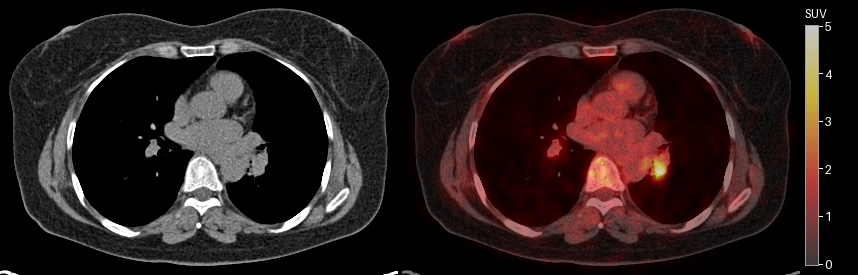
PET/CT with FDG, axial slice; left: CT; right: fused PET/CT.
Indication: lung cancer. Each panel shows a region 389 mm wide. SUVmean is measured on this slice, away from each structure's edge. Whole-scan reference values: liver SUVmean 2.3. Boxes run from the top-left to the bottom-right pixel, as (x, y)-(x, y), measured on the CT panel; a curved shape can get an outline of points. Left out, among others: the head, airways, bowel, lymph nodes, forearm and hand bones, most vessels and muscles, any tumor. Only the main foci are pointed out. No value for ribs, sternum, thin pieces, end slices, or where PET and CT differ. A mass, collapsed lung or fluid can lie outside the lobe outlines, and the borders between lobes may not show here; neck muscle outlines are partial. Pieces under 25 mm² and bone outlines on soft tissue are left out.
The slice passes through the chest.
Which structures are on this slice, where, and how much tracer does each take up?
[{"structure": "left lower lobe", "location": "(227, 172)-(305, 223)", "uptake": "SUVmean 0.5, well below the liver"}, {"structure": "right lower lobe", "location": "(73, 147)-(191, 226)", "uptake": "SUVmean 0.4, well below the liver"}, {"structure": "right middle lobe", "location": "(73, 82)-(174, 155)", "uptake": "SUVmean 0.4, well below the liver"}, {"structure": "left upper lobe", "location": "(218, 52)-(326, 203)", "uptake": "SUVmean 0.3, well below the liver"}, {"structure": "right upper lobe", "location": "(100, 56)-(214, 97)", "uptake": "SUVmean 0.4, well below the liver"}, {"structure": "left atrium", "location": "(184, 121)-(239, 151)", "uptake": "SUVmean 1.5, below the liver"}, {"structure": "right atrium", "location": "(174, 95)-(186, 114)"}, {"structure": "aorta", "location": "(189, 92)-(225, 118) and (221, 156)-(245, 181)", "uptake": "SUVmean 1.5, below the liver"}, {"structure": "junction of the right ventricular outflow tract and the main pulmonary artery", "location": "(209, 72)-(242, 100)", "uptake": "SUVmean 1.5, below the liver"}, {"structure": "left deep back muscles", "location": "(206, 209)-(240, 234)", "uptake": "SUVmean 0.6"}, {"structure": "right deep back muscles", "location": "(164, 209)-(196, 232)", "uptake": "SUVmean 1.1"}, {"structure": "left scapula", "location": "(327, 189)-(348, 210)"}, {"structure": "sternum", "location": "(181, 45)-(214, 56)"}, {"structure": "vertebra", "location": "(184, 158)-(220, 191) and (184, 198)-(220, 214)", "uptake": "SUVmean 2.2"}, {"structure": "right ribs", "location": "(87, 62)-(122, 94) and (67, 122)-(74, 149) and (72, 175)-(85, 206) and (103, 221)-(139, 235)"}, {"structure": "left ribs", "location": "(281, 62)-(308, 83) and (324, 113)-(333, 138) and (321, 162)-(330, 191) and (270, 209)-(308, 232)"}]
Focal uptake in the chest, left of the midline, next to the left lower lobe, at (253, 162)-(262, 178): peak SUV 4.9 in this picture.